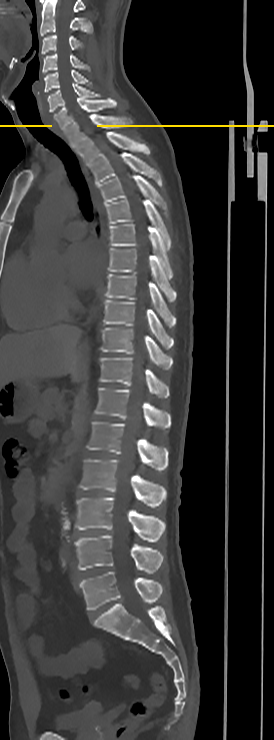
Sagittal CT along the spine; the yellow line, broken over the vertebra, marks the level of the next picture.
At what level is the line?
The line runs through the body of T1.
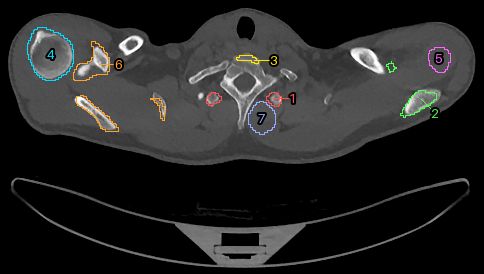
Transverse CT slice, bone window.
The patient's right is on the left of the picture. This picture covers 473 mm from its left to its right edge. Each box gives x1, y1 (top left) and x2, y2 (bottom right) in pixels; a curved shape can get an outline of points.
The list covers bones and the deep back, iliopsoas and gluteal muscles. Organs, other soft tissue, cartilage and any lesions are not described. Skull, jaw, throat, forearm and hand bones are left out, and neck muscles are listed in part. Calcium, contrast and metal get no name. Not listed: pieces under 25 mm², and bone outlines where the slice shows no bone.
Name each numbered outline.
1: T2 vertebra
2: left scapula
3: C7 vertebra
4: right humerus
5: left humerus
6: right scapula
7: left deep back muscles
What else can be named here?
T1 vertebra: outline 233,63 243,66 258,64 270,83 250,104 242,122 239,106 220,84 232,86 245,98 259,83 248,74 229,80 226,70
Left 1st rib: x1=279 y1=69 x2=296 y2=80
Right 1st rib: outline 226,60 228,61 223,69 211,72 194,83 188,83 187,79 198,71 215,66
Right 2nd rib: x1=194 y1=91 x2=205 y2=100
Left clavicle: x1=348 y1=43 x2=388 y2=72
Right clavicle: x1=120 y1=32 x2=146 y2=52
Right deep back muscles: x1=210 y1=98 x2=237 y2=130